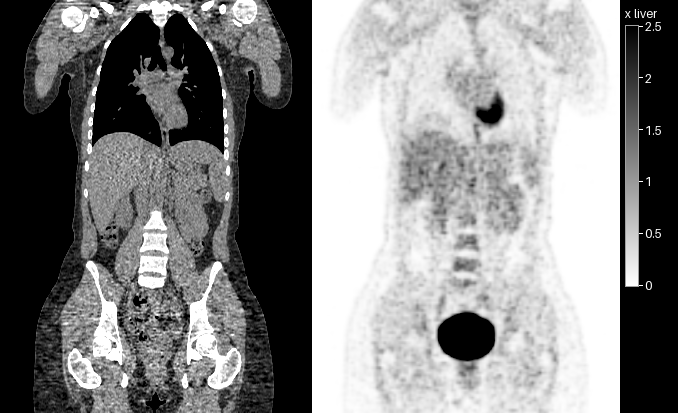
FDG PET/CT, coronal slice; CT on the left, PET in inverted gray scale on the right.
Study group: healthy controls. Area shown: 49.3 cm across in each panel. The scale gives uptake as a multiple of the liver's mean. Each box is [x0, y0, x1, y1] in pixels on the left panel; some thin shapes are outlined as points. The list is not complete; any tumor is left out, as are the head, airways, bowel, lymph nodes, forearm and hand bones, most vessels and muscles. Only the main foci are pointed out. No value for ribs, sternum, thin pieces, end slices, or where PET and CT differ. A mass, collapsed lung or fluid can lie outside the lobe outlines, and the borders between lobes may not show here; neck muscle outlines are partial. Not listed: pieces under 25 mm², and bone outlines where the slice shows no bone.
The plane lies in the middle of the trunk.
| Structure | Location | Uptake |
|---|---|---|
| right kidney | [120, 202, 125, 205] | - |
| liver | [88, 133, 157, 233] | mean uptake on this slice 1.0 times the whole liver's mean |
| left lower lobe | [169, 104, 223, 153] | mean uptake 0.3 times the liver's |
| right lower lobe | [92, 95, 160, 145] | mean uptake 0.4 times the liver's |
| right middle lobe | [95, 83, 141, 102] | mean uptake 0.2 times the liver's |
| left upper lobe | [164, 16, 221, 107] | mean uptake 0.3 times the liver's |
| right upper lobe | [98, 15, 158, 85] | mean uptake 0.2 times the liver's |
| pancreas | [174, 174, 204, 191] | mean uptake 0.9 times the liver's |
| spleen | [188, 142, 225, 203] | mean uptake 0.7 times the liver's |
| stomach | [167, 144, 197, 173] | mean uptake 0.8 times the liver's |
| myocardium | [166, 105, 187, 128] | peak above 2.5 times the liver's mean, the top of the scale |
| left atrium | [147, 83, 175, 115] | mean uptake 0.8 times the liver's |
| aorta | [154, 165, 165, 203] and [163, 51, 173, 59] | mean uptake 1.2 times the liver's |
| inferior vena cava | [134, 168, 150, 216] | mean uptake 0.9 times the liver's |
| pulmonary artery | [136, 72, 162, 82] and [169, 67, 179, 75] | mean uptake 0.8 times the liver's |
| left gluteus medius | [211, 271, 242, 345] | mean uptake 0.4 times the liver's |
| right gluteus medius | [63, 269, 94, 350] | mean uptake 0.4 times the liver's |
| left gluteus minimus | outline 208,300 212,302 213,314 228,341 226,346 222,345 218,339 208,317 | mean uptake 0.3 times the liver's |
| right gluteus minimus | outline 97,299 99,300 100,309 99,321 88,343 79,348 79,344 86,337 92,321 | - |
| left iliopsoas | [167, 220, 207, 299] | mean uptake 0.3 times the liver's |
| right iliopsoas | [97, 217, 141, 299] | mean uptake 0.3 times the liver's |
| left ilium and acetabulum | outline 215,261 218,261 221,267 215,274 205,300 206,318 207,323 212,328 212,337 202,337 196,343 195,340 193,341 191,348 195,349 196,347 203,355 198,359 192,359 188,365 189,306 207,288 208,275 | mean uptake 0.7 times the liver's |
| left ischium | [180, 372, 187, 387] | - |
| right ilium and acetabulum | outline 87,261 92,261 97,268 100,289 106,298 114,302 116,306 116,330 118,331 121,349 121,364 119,365 118,361 109,359 105,355 110,349 110,344 95,334 100,323 102,305 94,278 86,267 | mean uptake 0.7 times the liver's |
| right ischium | [120, 373, 127, 387] | - |
| sacrum | [137, 274, 163, 288] | mean uptake 1.0 times the liver's |
| left clavicle | [202, 1, 212, 11] | - |
| right clavicle | [100, 1, 112, 12] | - |
| left femur | [196, 334, 240, 389] | mean uptake 0.4 times the liver's |
| right femur | [67, 337, 110, 389] | mean uptake 0.4 times the liver's |
| left humerus | [232, 0, 256, 24] | mean uptake 0.3 times the liver's |
| right humerus | [61, 4, 81, 27] | mean uptake 0.3 times the liver's |
| left scapula | [219, 4, 224, 14] and [233, 18, 241, 25] | - |
| right scapula | outline 92,7 96,7 96,17 88,17 82,30 78,33 73,31 73,26 77,25 82,20 82,13 88,15 and [67, 0, 77, 3] | mean uptake 0.7 times the liver's |
| vertebrae (parts of five levels) | [150, 1, 169, 14] and [153, 16, 165, 25] and [144, 211, 165, 229] and [140, 233, 167, 252] and [138, 256, 166, 274] | mean uptake 1.1 times the liver's |
| right ribs | [137, 3, 148, 9] and [120, 18, 130, 28] and [104, 40, 109, 47] and [97, 66, 100, 72] and [92, 86, 96, 94] and [90, 103, 94, 110] and [88, 117, 92, 125] and [88, 130, 91, 138] and [87, 144, 90, 153] and [84, 161, 87, 169] and [84, 189, 86, 195] | - |
| left ribs | [172, 4, 181, 9] and [188, 18, 195, 28] and [206, 42, 212, 49] and [217, 66, 221, 75] and [222, 89, 224, 97] and [223, 108, 226, 118] and [224, 124, 226, 132] and [224, 138, 228, 145] and [224, 149, 228, 159] and [225, 165, 228, 175] and [225, 192, 228, 198] | - |
There is also increased uptake at [125, 312, 181, 359] (peak above 2.5 times the liver's mean, the top of the scale).